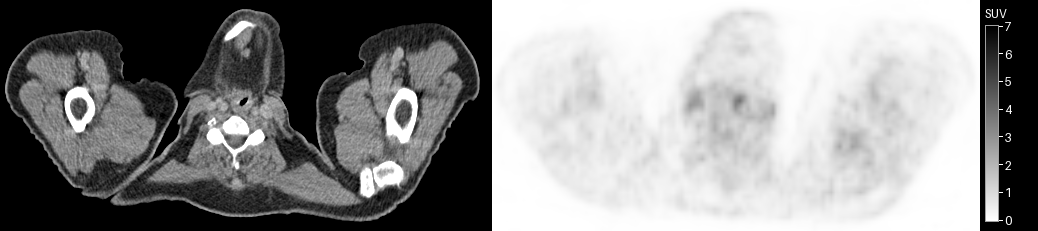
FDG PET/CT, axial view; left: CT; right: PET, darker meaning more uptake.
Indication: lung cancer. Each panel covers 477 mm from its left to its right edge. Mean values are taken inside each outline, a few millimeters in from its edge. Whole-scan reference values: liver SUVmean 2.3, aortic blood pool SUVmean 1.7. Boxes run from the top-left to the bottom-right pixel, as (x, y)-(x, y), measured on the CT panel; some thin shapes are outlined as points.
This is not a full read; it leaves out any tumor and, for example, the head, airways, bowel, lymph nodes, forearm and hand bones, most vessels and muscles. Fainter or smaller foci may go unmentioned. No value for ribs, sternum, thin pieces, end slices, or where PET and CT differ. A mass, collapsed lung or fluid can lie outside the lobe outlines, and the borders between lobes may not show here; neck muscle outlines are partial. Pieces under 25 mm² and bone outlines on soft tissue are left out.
Level of the middle cervical spine.
[{"structure": "left paraspinal muscles (part)", "location": "(246, 163)-(259, 176)"}, {"structure": "left clavicle", "location": "(360, 168)-(373, 196)"}, {"structure": "left humerus", "location": "(386, 88)-(416, 144)", "uptake": "mean SUV 1.2"}, {"structure": "right humerus", "location": "(65, 87)-(94, 132)", "uptake": "mean SUV 1.0"}, {"structure": "left scapula", "location": "(372, 161)-(403, 186)", "uptake": "mean SUV 1.1"}, {"structure": "cervical vertebrae (parts of two levels)", "location": "(222, 117)-(246, 133) and (209, 119)-(215, 124) and outline (212, 130) (217, 130) (232, 150) (240, 148) (245, 140) (258, 130) (263, 133) (263, 139) (257, 144) (247, 144) (233, 156) (221, 141) (212, 143) (207, 138) (207, 134)", "uptake": "mean SUV 1.4"}]
Focal uptake at the level of the middle of the neck, left of the midline, in front of the spine, at (243, 96)-(250, 106): SUV up to 3.8 here.